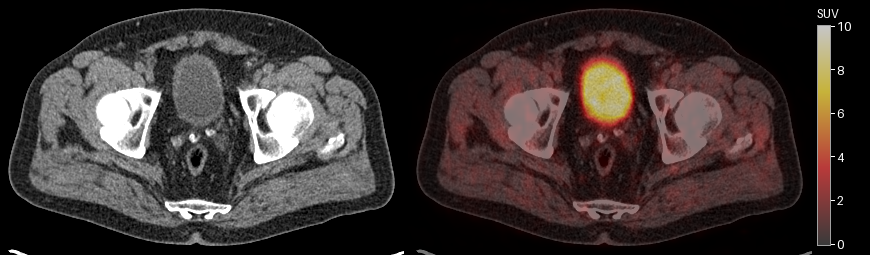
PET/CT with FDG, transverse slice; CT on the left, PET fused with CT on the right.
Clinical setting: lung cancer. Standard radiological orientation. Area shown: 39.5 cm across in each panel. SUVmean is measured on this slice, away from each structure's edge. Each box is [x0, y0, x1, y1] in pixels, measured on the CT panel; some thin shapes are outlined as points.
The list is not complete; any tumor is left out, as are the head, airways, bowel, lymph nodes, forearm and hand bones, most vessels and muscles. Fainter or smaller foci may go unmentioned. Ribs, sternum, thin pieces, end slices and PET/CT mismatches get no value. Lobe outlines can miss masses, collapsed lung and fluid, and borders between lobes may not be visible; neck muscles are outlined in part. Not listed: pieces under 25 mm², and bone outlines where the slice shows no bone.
Pelvis.
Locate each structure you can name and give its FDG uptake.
The urinary bladder is at [173, 55, 223, 125], peak SUV 9.7 in this picture. Left femoral artery at [263, 63, 274, 73]. The right external iliac or femoral artery is at [135, 62, 143, 72]. Left external iliac or femoral vein: [253, 70, 262, 81]. Right external iliac or femoral vein: [144, 68, 154, 81]. Left gluteus maximus, [230, 157, 369, 224], SUVmean 0.9. Right gluteus maximus [35, 157, 165, 223]: SUVmean 0.9. The left gluteus medius is at [329, 154, 339, 158]. Right gluteus medius, [38, 93, 74, 156], SUVmean 1.1. Left gluteus minimus: [312, 114, 331, 144]. Right gluteus minimus, outline 73,108 80,111 106,147 99,149 92,146 79,135 69,116, SUVmean 1.3. Left iliopsoas [264, 63, 314, 89]: SUVmean 0.9. Right iliopsoas, [90, 57, 138, 86], SUVmean 1.1. Left hip bone around the acetabulum [239, 88, 297, 162]: SUVmean 1.0. The right ilium and acetabulum are at [102, 87, 160, 158], SUVmean 0.9. Sacrum [166, 200, 229, 218]: SUVmean 0.7. Left femur, [266, 91, 314, 138] and [320, 132, 343, 154], SUVmean 0.7. The right femur is at [94, 91, 131, 128], SUVmean 0.7.